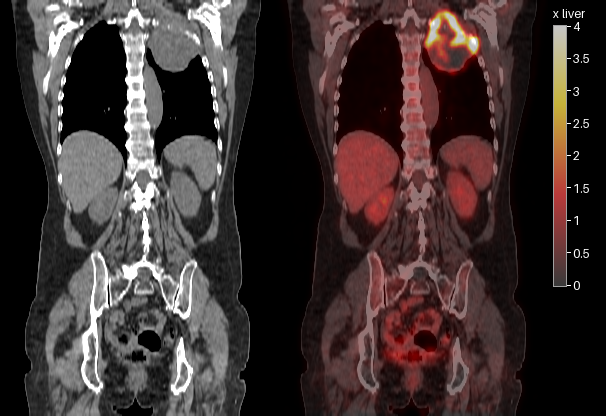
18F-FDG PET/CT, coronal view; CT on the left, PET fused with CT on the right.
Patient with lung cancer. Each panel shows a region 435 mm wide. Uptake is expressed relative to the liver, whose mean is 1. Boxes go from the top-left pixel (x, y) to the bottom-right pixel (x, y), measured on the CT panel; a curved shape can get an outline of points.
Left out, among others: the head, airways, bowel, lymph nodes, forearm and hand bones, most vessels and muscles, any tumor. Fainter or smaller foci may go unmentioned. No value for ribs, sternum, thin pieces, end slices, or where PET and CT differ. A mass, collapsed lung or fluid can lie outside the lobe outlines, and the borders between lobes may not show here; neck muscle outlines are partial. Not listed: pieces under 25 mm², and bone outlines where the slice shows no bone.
The plane lies in the back part of the trunk.
On this slice:
Left kidney: (171, 169) to (201, 218); mean uptake 1.1 times the liver's
Right kidney: (88, 188) to (117, 224); mean uptake 1.2 times the liver's
Liver: (60, 131) to (121, 212); here 1.0 times the whole liver's mean
Left lower lobe: (154, 66) to (217, 159); mean uptake 0.2 times the liver's
Right lower lobe: (61, 63) to (126, 162); mean uptake 0.2 times the liver's
Left upper lobe: (190, 56) to (203, 68) and (147, 50) to (158, 68)
Right upper lobe: (67, 22) to (124, 80); mean uptake 0.2 times the liver's
Spleen: (164, 134) to (217, 190); mean uptake 0.7 times the liver's
Aorta: (142, 66) to (163, 130); mean uptake 0.7 times the liver's
Left deep back muscles: (150, 197) to (185, 265) and (138, 0) to (153, 15); mean uptake 0.3 times the liver's
Right deep back muscles: (109, 216) to (140, 265) and (114, 0) to (130, 18); mean uptake 0.3 times the liver's
Left gluteus maximus: (204, 300) to (228, 368) and (207, 403) to (212, 412) and (211, 385) to (216, 393); mean uptake 0.2 times the liver's
Right gluteus maximus: (47, 297) to (70, 349) and (53, 369) to (58, 377) and (56, 391) to (59, 399); mean uptake 0.2 times the liver's
Left gluteus medius: (192, 269) to (209, 331); mean uptake 0.2 times the liver's
Right gluteus medius: (69, 260) to (91, 318); mean uptake 0.3 times the liver's
Left ilium: (174, 260) to (196, 318); mean uptake 0.4 times the liver's
Left hip bone: (171, 338) to (192, 393); mean uptake 0.2 times the liver's
Right hip bone: (81, 253) to (108, 393); mean uptake 0.5 times the liver's
Sacrum: (109, 269) to (136, 306) and (153, 272) to (178, 309) and (134, 282) to (153, 296); mean uptake 0.5 times the liver's
Right clavicle: (68, 0) to (79, 5)
Left humerus: (212, 0) to (228, 12)
Right humerus: (49, 3) to (58, 12)
Left scapula: (188, 3) to (220, 46) and (223, 69) to (226, 83); mean uptake 0.3 times the liver's
Right scapula: (49, 13) to (78, 58) and (43, 72) to (49, 93) and (54, 0) to (67, 5); mean uptake 0.4 times the liver's
Vertebrae (parts of 17 levels): (132, 0) to (135, 5) and (128, 9) to (140, 18) and (117, 19) to (130, 27) and (139, 19) to (149, 27) and (125, 34) to (143, 49) and (125, 50) to (143, 65) and (128, 66) to (141, 77) and (128, 78) to (142, 93) and (127, 94) to (144, 108) and (126, 109) to (147, 127) and (127, 125) to (152, 143) and (128, 144) to (154, 165) and (128, 163) to (155, 180) and (124, 181) to (159, 209) and (130, 203) to (134, 209) and (142, 213) to (147, 227) and (144, 225) to (149, 240) and (144, 241) to (149, 255) and outline (142, 256) (145, 256) (147, 263) (152, 263) (153, 266) (158, 266) (160, 271) (154, 271) (154, 269) (150, 268) (149, 265) (138, 265) (137, 268) (133, 268) (132, 271) (126, 271) (126, 266) (133, 266) (134, 263) (140, 263); mean uptake 0.8 times the liver's
Right ribs: (108, 19) to (114, 24) and (120, 31) to (124, 40) and (75, 34) to (82, 46) and (65, 56) to (69, 68) and (61, 78) to (64, 87) and (59, 94) to (62, 99) and (58, 106) to (62, 115) and (59, 122) to (61, 130) and (57, 144) to (60, 155) and (58, 172) to (61, 184) and (126, 172) to (129, 177) and (67, 200) to (69, 209)
Left ribs: (152, 19) to (157, 24) and (188, 34) to (198, 43) and (144, 34) to (147, 40) and (202, 56) to (207, 68) and (208, 72) to (212, 80) and (211, 88) to (215, 96) and (213, 100) to (217, 112) and (215, 119) to (218, 130) and (218, 141) to (221, 149) and (218, 163) to (220, 174) and (156, 169) to (160, 174) and (212, 191) to (215, 199)
Increased uptake in the chest, left of the midline covers (148, 9) to (204, 55) (peak above 4 times the liver's mean, the top of the scale).